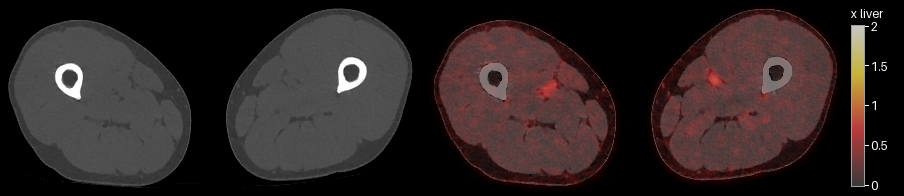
FDG PET/CT, transverse slice (bone window); CT on the left, PET fused with CT on the right.
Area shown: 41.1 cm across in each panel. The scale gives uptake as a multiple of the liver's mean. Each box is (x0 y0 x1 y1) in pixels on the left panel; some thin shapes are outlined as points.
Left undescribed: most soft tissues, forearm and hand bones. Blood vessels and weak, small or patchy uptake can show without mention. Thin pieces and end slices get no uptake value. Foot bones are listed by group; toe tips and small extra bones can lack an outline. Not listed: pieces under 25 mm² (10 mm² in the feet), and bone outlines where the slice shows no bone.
Thigh level.
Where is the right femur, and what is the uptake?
At (53 61 83 98); mean uptake 0.1 times the liver's.
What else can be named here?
Left femur: (337 55 367 92); mean uptake 0.1 times the liver's